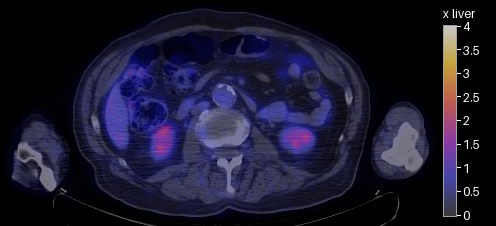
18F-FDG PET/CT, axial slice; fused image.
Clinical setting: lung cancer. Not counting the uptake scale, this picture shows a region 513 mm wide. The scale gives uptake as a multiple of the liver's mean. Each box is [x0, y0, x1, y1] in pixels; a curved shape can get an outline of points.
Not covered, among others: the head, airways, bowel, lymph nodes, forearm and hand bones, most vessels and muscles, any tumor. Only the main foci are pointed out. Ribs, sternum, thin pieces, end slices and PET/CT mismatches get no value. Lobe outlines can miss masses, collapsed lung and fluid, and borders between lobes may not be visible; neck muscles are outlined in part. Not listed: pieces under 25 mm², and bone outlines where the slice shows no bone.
The slice passes through the abdomen.
The left kidney is at [279, 127, 315, 153], about 1.4 x liver. Right kidney: [151, 128, 173, 159]. The liver is at [105, 84, 128, 147], mean uptake on this slice 0.9 times the whole liver's mean. Aorta, [212, 84, 234, 105], about 0.7 x liver. IVC: [192, 101, 209, 113]. The left paraspinal muscles are at [236, 166, 297, 201], about 0.3 x liver. Right paraspinal muscles, [164, 169, 224, 201], about 0.3 x liver. Left psoas muscle [251, 128, 274, 155]: about 0.2 x liver. The right psoas muscle is at [183, 126, 199, 160], about 0.2 x liver. The left humerus is at [382, 123, 419, 166], about 0.1 x liver. Right humerus, outline 22,144 28,145 41,155 43,163 52,172 52,188 46,187 41,181 40,168 35,161 25,162 17,157 16,153, about 0.1 x liver. Vertebra at outline 240,119 247,130 244,139 237,145 213,146 217,141 234,136 and outline 236,157 240,157 240,162 234,165 230,171 230,188 228,188 227,171 217,162 219,159 223,159 229,163. The right ribs are at [93, 125, 99, 132] and [119, 159, 124, 166].